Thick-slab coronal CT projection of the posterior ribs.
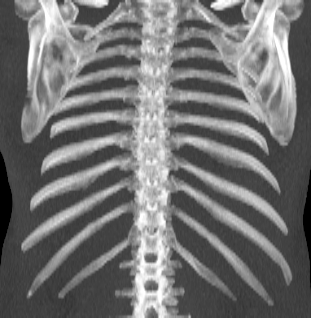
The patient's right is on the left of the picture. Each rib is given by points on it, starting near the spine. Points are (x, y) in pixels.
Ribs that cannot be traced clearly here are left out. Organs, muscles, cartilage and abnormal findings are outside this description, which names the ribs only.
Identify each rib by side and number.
Right 1st rib: (129, 7)
Left 1st rib: (187, 3) (208, 12)
Right 2nd rib: (130, 18)
Left 2nd rib: (188, 15)
Right 3rd rib: (130, 34) (110, 38)
Left 3rd rib: (189, 33) (208, 34)
Right 4th rib: (129, 51) (107, 53)
Left 4th rib: (187, 53) (207, 54)
Right 5th rib: (126, 72) (105, 74) (84, 80)
Left 5th rib: (184, 73) (205, 74) (225, 79)
Right 6th rib: (124, 93) (103, 95) (82, 101)
Left 6th rib: (182, 96) (203, 97) (223, 102)
Right 7th rib: (122, 116) (101, 117) (80, 122)
Left 7th rib: (180, 118) (201, 121) (222, 126)
Right 8th rib: (121, 140) (101, 143) (80, 150)
Left 8th rib: (180, 140) (201, 144) (222, 153)
Right 9th rib: (122, 162) (101, 168) (81, 179)
Left 9th rib: (180, 163) (202, 174) (223, 186)
Right 10th rib: (123, 183) (102, 194) (81, 207)
Left 10th rib: (181, 185) (202, 198) (222, 213)
Right 11th rib: (123, 208) (102, 220) (81, 236)
Left 11th rib: (181, 214) (201, 229) (222, 248)
Right 12th rib: (122, 245) (101, 260) (81, 275)
Left 12th rib: (181, 250) (202, 269) (223, 287)